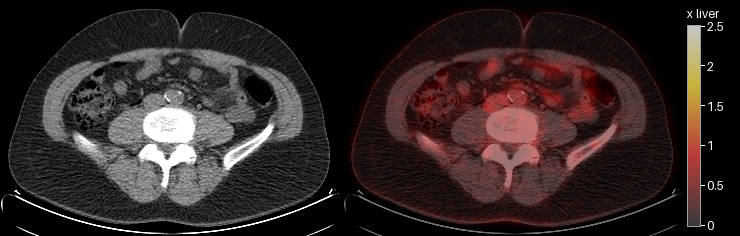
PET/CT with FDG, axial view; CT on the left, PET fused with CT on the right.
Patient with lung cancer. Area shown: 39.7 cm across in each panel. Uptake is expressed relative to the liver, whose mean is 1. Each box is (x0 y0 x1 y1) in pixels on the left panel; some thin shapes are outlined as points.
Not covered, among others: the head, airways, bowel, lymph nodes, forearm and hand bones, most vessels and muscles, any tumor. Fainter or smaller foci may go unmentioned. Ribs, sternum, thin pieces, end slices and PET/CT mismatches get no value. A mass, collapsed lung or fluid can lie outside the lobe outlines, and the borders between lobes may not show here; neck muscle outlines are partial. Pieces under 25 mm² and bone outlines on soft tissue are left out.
Lower abdomen, at the iliac crests.
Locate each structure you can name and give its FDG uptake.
Structures:
Inferior vena cava: (146 94 162 104)
Left deep back muscles: (172 161 223 203); mean uptake 0.2 times the liver's
Right deep back muscles: (107 158 159 199); mean uptake 0.2 times the liver's
Left psoas: (198 112 230 143); mean uptake 0.2 times the liver's
Right psoas: (109 109 142 144); mean uptake 0.3 times the liver's
Left ilium: outline 269,125 272,126 271,131 261,143 230,167 225,167 224,158 229,152 254,139; mean uptake 0.5 times the liver's
Right ilium: (76 135 93 149)
Vertebrae (parts of two levels): (144 108 193 141) and (139 144 155 158) and (177 145 195 161) and outline 154,150 160,153 165,161 177,151 185,153 190,161 181,160 171,165 164,186 162,167 155,160 146,157